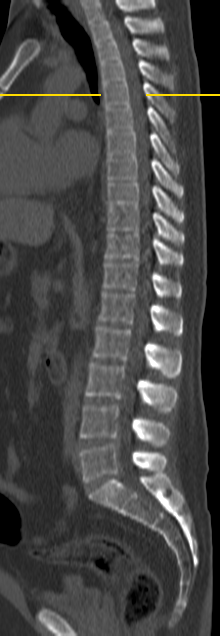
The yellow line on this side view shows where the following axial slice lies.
Level: T5.
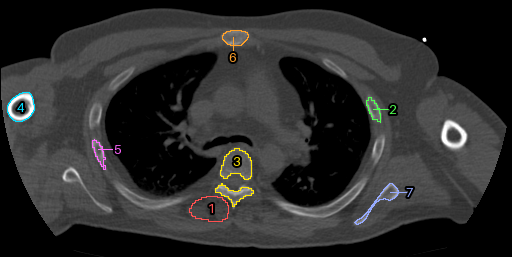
CT, axial slice, bone window.
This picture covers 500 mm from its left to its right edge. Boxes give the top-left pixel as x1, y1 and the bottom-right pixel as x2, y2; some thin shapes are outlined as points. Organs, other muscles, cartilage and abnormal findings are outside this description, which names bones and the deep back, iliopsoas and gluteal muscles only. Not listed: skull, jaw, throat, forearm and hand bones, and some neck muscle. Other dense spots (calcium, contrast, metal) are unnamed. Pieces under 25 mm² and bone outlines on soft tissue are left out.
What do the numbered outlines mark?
1: right deep back muscles
2: left 4th rib
3: T5 vertebra
4: right humerus
5: right 5th rib
6: sternum
7: left scapula
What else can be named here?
Left 3rd rib: x1=323 y1=59 x2=347 y2=78
Left 5th rib: x1=372 y1=136 x2=384 y2=164
Left 6th rib: outline 361,180 364,180 364,186 354,198 327,216 300,215 284,209 273,199 303,208 325,207 344,196
Right 3rd rib: x1=109 y1=68 x2=133 y2=89
Right 4th rib: x1=89 y1=103 x2=100 y2=129
Right 6th rib: outline 117,185 144,199 176,200 182,197 184,199 160,207 144,207 123,195
Left humerus: x1=440 y1=119 x2=467 y2=150
Right scapula: outline 69,166 77,171 91,195 98,202 109,207 110,211 97,205 80,184 63,180 63,172
Left deep back muscles: x1=238 y1=199 x2=277 y2=224